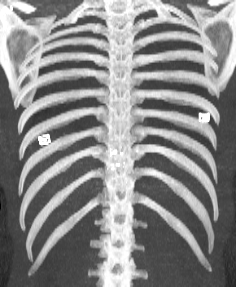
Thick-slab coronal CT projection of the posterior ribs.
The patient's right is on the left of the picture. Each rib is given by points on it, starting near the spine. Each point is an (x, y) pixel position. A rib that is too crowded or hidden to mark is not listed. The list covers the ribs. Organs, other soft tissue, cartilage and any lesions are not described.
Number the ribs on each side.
Right 1st rib: (88, 3)
Right 2nd rib: (89, 12) (50, 28)
Left 2nd rib: (190, 19)
Right 3rd rib: (91, 26) (49, 37)
Left 3rd rib: (149, 22)
Right 4th rib: (91, 41) (70, 41) (50, 46)
Left 4th rib: (149, 39) (170, 34) (191, 37)
Right 5th rib: (91, 57) (70, 56) (49, 60)
Left 5th rib: (149, 58) (170, 55) (191, 56)
Right 6th rib: (90, 72) (69, 73) (48, 78)
Left 6th rib: (149, 74) (169, 75) (190, 76)
Right 7th rib: (90, 92) (69, 96) (48, 101)
Left 7th rib: (148, 94) (169, 96) (189, 99)
Right 8th rib: (89, 110) (68, 117) (47, 125)
Left 8th rib: (147, 113) (168, 115) (189, 122)
Right 9th rib: (89, 133) (68, 140) (47, 150)
Left 9th rib: (147, 131) (168, 135) (189, 143)
Right 10th rib: (89, 151) (68, 161) (47, 175)
Left 10th rib: (147, 147) (168, 152) (189, 166)
Right 11th rib: (89, 175) (67, 190) (46, 211)
Left 11th rib: (147, 171) (168, 181) (188, 197)
Right 12th rib: (88, 206) (67, 226) (45, 249)
Left 12th rib: (146, 201) (167, 216) (187, 234)